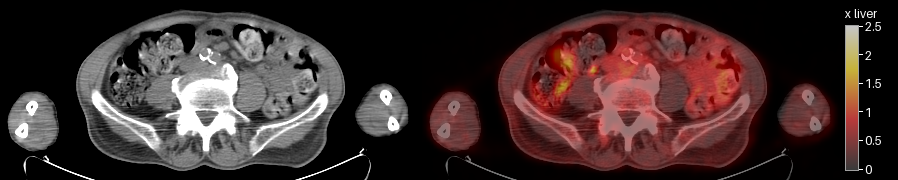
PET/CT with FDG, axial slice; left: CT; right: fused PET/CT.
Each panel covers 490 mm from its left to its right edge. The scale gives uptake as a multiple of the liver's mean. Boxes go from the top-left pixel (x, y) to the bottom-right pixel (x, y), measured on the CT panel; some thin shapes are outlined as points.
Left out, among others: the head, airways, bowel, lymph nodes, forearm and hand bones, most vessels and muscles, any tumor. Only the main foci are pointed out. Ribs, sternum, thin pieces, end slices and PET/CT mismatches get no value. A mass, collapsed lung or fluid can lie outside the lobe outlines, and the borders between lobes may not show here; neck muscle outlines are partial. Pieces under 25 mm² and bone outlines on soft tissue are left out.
Lower abdomen, at the iliac crests.
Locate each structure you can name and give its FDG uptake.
Left common iliac artery: (209, 52) to (221, 64). Right common iliac artery: (200, 50) to (209, 60). Left deep back muscles (212, 137) to (247, 164): mean uptake 0.4 times the liver's. Right deep back muscles, (163, 134) to (200, 165), mean uptake 0.4 times the liver's. Left gluteus medius: (271, 123) to (311, 147). The right gluteus medius is at (107, 120) to (139, 142). The left psoas is at (238, 72) to (263, 110), mean uptake 0.3 times the liver's. Right psoas (146, 75) to (173, 107): mean uptake 0.4 times the liver's. Left ilium outline (323, 95) (326, 96) (326, 105) (316, 117) (281, 133) (253, 154) (250, 142) (261, 127) (293, 119): mean uptake 0.5 times the liver's. Right ilium outline (95, 91) (118, 113) (149, 125) (158, 139) (157, 146) (150, 147) (128, 127) (103, 114) (92, 101): mean uptake 0.5 times the liver's. Vertebra, (166, 79) to (248, 150), mean uptake 0.6 times the liver's.